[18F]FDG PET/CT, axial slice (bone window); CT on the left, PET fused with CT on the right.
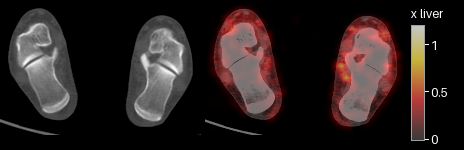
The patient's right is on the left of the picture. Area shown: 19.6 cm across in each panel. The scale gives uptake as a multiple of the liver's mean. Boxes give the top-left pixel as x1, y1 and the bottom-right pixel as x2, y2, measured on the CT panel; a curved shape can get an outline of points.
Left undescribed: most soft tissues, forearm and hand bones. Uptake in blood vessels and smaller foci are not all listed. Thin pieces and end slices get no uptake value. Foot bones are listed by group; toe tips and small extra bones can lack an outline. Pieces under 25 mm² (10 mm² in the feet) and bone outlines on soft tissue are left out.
Ankle or foot level.
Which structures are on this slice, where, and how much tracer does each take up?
[{"structure": "left tarsal bones", "location": "x1=134 y1=27 x2=183 y2=121", "uptake": "mean uptake 0.1 times the liver's"}, {"structure": "right tarsal bones", "location": "x1=16 y1=22 x2=69 y2=113", "uptake": "mean uptake 0.1 times the liver's"}]